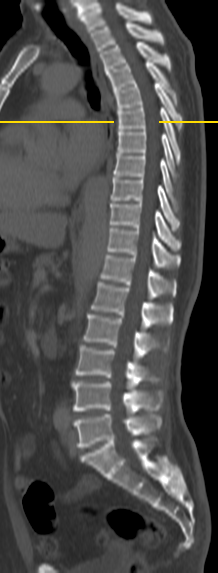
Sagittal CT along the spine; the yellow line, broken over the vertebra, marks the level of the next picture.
The line crosses the T6 vertebral body.
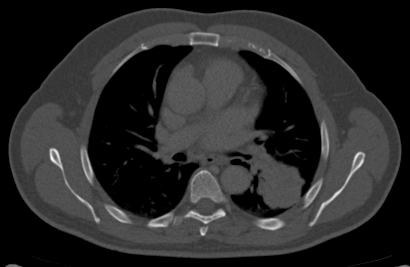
Transverse CT slice, bone window.
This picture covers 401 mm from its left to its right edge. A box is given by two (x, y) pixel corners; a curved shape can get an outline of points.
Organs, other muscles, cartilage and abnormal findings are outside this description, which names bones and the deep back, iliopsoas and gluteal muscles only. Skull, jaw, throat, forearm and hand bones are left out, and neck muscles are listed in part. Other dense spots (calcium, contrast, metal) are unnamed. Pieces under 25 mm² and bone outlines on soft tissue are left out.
[{"structure": "part of T5", "location": "(200, 226)-(207, 234)"}, {"structure": "T6 vertebra", "location": "(191, 170)-(222, 202) and (174, 210)-(225, 225)"}, {"structure": "left 3rd rib", "location": "(262, 50)-(302, 83)"}, {"structure": "left 4th rib", "location": "(322, 121)-(328, 159)"}, {"structure": "left 5th rib", "location": "(303, 180)-(321, 208)"}, {"structure": "left 6th rib", "location": "(254, 218)-(282, 229)"}, {"structure": "left 7th rib", "location": "(223, 200)-(228, 207)"}, {"structure": "right 3rd rib", "location": "(111, 44)-(147, 76)"}, {"structure": "right 4th rib", "location": "(81, 147)-(93, 185)"}, {"structure": "right 5th rib", "location": "(106, 206)-(131, 223)"}, {"structure": "right 6th rib", "location": "(148, 213)-(173, 226)"}, {"structure": "sternum", "location": "(188, 32)-(219, 46)"}, {"structure": "left scapula", "location": "outline (359, 151) (364, 153) (362, 164) (339, 194) (323, 208) (314, 223) (310, 225) (321, 204) (344, 183) (353, 158)"}, {"structure": "right scapula", "location": "outline (51, 148) (55, 148) (59, 153) (68, 184) (90, 204) (99, 219) (98, 222) (89, 208) (66, 185) (61, 170) (49, 157)"}, {"structure": "left deep back muscles", "location": "(209, 220)-(242, 237)"}, {"structure": "right deep back muscles", "location": "(169, 220)-(199, 237)"}]